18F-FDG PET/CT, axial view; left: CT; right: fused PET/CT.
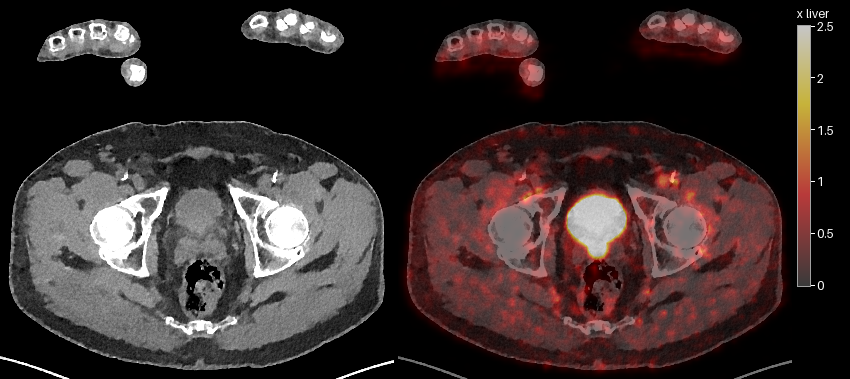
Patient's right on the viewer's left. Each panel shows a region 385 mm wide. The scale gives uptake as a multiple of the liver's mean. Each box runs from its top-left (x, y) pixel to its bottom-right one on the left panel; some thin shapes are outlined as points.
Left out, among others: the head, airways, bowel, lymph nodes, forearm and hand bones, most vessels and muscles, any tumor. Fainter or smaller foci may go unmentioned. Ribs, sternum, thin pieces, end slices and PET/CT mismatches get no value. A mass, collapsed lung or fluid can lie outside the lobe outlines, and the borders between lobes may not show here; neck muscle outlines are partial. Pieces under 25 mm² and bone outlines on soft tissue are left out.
The slice passes through the pelvis.
Outlined structures:
Urinary bladder: (176, 187) to (221, 232); peak above 2.5 times the liver's mean, the top of the scale
Left femoral artery: (273, 172) to (284, 183)
Right femoral artery: (116, 170) to (127, 180)
Left external iliac or femoral vein: (258, 173) to (272, 191)
Right external iliac or femoral vein: (130, 173) to (144, 189)
Left gluteus maximus: outline (356, 270) (360, 270) (361, 280) (354, 294) (331, 314) (304, 328) (244, 348) (228, 348) (219, 338) (225, 330) (273, 302) (296, 293) (327, 289); mean uptake 0.3 times the liver's
Right gluteus maximus: (39, 272) to (174, 348); mean uptake 0.3 times the liver's
Left gluteus medius: (304, 207) to (371, 288); mean uptake 0.3 times the liver's
Right gluteus medius: (25, 202) to (83, 281); mean uptake 0.3 times the liver's
Left gluteus minimus: outline (335, 201) (338, 212) (331, 246) (304, 266) (302, 264) (318, 241) (327, 220) (328, 207); mean uptake 0.3 times the liver's
Right gluteus minimus: (65, 230) to (100, 263); mean uptake 0.3 times the liver's
Left iliopsoas: (275, 172) to (320, 201); mean uptake 0.4 times the liver's
Right iliopsoas: (82, 173) to (121, 198); mean uptake 0.5 times the liver's
Left ilium, acetabulum and superior pubic ramus: (229, 184) to (304, 277); mean uptake 0.3 times the liver's
Right ilium, acetabulum and superior pubic ramus: (99, 186) to (168, 277); mean uptake 0.3 times the liver's
Coccyx or lowest sacrum: (166, 316) to (236, 334)
Left femur: (265, 204) to (310, 248); mean uptake 0.2 times the liver's
Right femur: (88, 204) to (135, 249); mean uptake 0.1 times the liver's
On PET there is increased uptake at (169, 195) to (227, 256), in or next to the urinary bladder (peak above 2.5 times the liver's mean, the top of the scale). The bladder's uptake reaches beyond its CT outline.